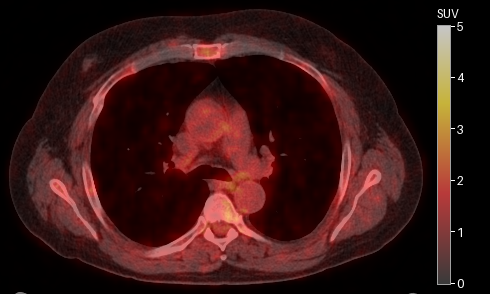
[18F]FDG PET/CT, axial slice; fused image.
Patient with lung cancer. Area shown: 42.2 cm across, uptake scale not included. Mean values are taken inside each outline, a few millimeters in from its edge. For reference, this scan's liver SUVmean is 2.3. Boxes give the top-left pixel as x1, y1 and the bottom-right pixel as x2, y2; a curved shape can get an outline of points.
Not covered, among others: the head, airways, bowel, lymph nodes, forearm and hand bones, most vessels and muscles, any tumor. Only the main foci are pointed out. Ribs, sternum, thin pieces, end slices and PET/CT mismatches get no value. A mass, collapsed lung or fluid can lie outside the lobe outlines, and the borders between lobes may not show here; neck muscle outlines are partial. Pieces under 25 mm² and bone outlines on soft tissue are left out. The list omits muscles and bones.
The slice passes through the chest.
Anatomy and uptake:
Left lower lobe: x1=250 y1=191 x2=329 y2=239; SUVmean about 0.5, well below the liver
Right lower lobe: outline 204,185 207,195 197,218 171,241 153,246 122,232 121,228 147,220 164,222 187,216 198,204
Left upper lobe: x1=216 y1=56 x2=340 y2=201; SUVmean about 0.4, well below the liver
Right upper lobe: x1=91 y1=63 x2=215 y2=229; SUVmean about 0.4, well below the liver
Aorta: x1=185 y1=100 x2=224 y2=141 and x1=235 y1=180 x2=264 y2=213; SUVmean about 1.6, below the liver
Pulmonary artery: x1=224 y1=108 x2=266 y2=176; SUVmean about 1.5, below the liver